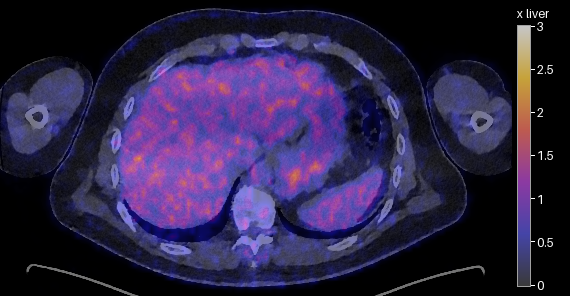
FDG PET/CT, transverse slice; PET fused with CT.
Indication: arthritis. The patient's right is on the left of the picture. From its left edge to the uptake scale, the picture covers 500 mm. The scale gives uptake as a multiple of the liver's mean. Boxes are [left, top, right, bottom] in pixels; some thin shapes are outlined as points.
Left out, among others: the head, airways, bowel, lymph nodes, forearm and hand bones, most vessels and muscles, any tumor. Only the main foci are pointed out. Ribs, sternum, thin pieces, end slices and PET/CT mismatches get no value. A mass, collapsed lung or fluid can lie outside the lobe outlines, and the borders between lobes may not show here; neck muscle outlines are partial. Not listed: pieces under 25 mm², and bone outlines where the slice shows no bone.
Lower chest and upper abdomen.
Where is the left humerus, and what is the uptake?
At [471, 111, 493, 133]; mean uptake 0.1 times the liver's.
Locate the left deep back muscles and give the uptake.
At [260, 240, 320, 265]; mean uptake 0.3 times the liver's.
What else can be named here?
Right humerus: [24, 105, 48, 128]; mean uptake 0.2 times the liver's
Left ribs: [354, 60, 371, 79] and [388, 96, 397, 119] and [397, 135, 404, 155] and [392, 167, 399, 188] and [377, 201, 391, 223] and [326, 237, 354, 249]
Sternum: [254, 39, 277, 46]
Right deep back muscles: [198, 244, 250, 266]; mean uptake 0.3 times the liver's
Inferior vena cava: [232, 159, 240, 167]
Left lower lobe: outline 279,212 293,226 312,232 344,231 370,220 360,230 346,236 302,236 287,228
Aorta: [250, 162, 272, 184]; mean uptake 0.7 times the liver's
Vertebra: [232, 192, 274, 228] and [238, 237, 272, 254]; mean uptake 0.7 times the liver's
Right ribs: [149, 60, 170, 82] and [124, 98, 133, 120] and [112, 132, 120, 152] and [112, 166, 117, 188] and [117, 204, 136, 231] and [161, 244, 192, 254]
Spleen: [298, 166, 383, 230]; mean uptake 0.9 times the liver's
Liver: [120, 56, 315, 228]; mean uptake on this slice 1.0 times the whole liver's mean
Right lower lobe: outline 233,188 225,225 206,239 186,242 163,239 141,227 130,214 153,228 169,231 200,228 221,213
Stomach: [270, 82, 349, 197]; mean uptake 0.9 times the liver's